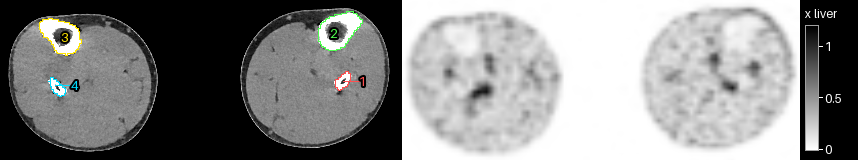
PET/CT with FDG, axial slice; CT on the left, PET in inverted gray scale on the right.
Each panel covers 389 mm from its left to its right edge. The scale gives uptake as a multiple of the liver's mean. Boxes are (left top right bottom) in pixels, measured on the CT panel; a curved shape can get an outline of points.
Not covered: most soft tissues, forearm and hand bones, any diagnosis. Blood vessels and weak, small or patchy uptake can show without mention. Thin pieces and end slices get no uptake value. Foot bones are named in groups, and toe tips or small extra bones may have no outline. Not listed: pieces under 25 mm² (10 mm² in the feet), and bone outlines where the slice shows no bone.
Lower legs.
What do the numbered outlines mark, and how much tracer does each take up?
1: left fibula
2: left tibia, about 0.1 x liver
3: right tibia, about 0.1 x liver
4: right fibula